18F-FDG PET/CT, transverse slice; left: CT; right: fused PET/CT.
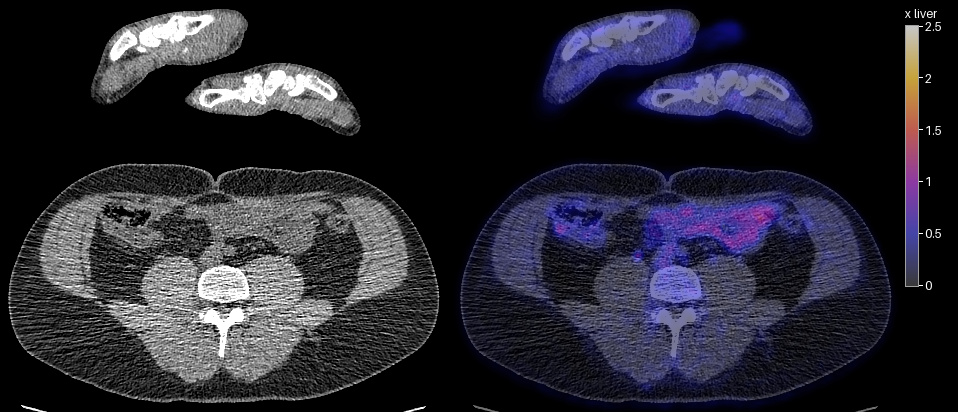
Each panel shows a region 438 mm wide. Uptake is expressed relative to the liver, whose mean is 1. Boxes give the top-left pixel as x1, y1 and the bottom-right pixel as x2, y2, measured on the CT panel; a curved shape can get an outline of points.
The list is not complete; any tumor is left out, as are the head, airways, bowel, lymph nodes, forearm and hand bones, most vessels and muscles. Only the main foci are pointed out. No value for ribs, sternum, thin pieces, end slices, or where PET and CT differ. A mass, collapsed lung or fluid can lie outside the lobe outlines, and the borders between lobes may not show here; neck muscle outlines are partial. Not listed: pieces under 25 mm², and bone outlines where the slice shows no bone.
Abdomen.
| Structure | Location | Uptake |
|---|---|---|
| left common iliac artery | x1=225 y1=245 x2=236 y2=255 | - |
| right common iliac artery | x1=211 y1=239 x2=224 y2=249 | - |
| right common iliac vein | x1=200 y1=250 x2=211 y2=263 | - |
| left deep back muscles | x1=229 y1=317 x2=296 y2=377 | mean uptake 0.2 times the liver's |
| right deep back muscles | x1=143 y1=321 x2=218 y2=378 | mean uptake 0.1 times the liver's |
| left psoas | x1=248 y1=256 x2=301 y2=306 | mean uptake 0.1 times the liver's |
| right psoas | x1=143 y1=257 x2=196 y2=307 | mean uptake 0.1 times the liver's |
| vertebra | x1=199 y1=265 x2=248 y2=301 and x1=248 y1=307 x2=253 y2=313 and outline 237,308 244,313 242,320 228,325 224,350 220,355 220,328 218,324 205,321 206,313 213,310 224,321 231,311 | mean uptake 0.4 times the liver's |